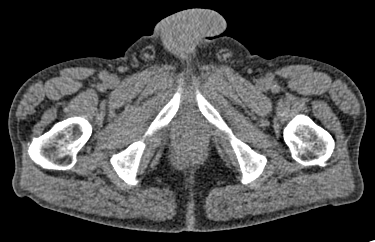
Transverse CT slice, soft-tissue window.
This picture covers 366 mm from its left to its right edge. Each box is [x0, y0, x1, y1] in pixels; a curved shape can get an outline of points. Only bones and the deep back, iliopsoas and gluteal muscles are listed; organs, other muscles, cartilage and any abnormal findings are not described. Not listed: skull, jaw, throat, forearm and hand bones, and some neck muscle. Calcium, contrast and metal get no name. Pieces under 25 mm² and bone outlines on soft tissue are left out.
Pelvis.
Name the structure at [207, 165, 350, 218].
Left gluteus maximus.
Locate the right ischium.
At [110, 139, 145, 184].
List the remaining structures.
Left iliopsoas: [280, 96, 302, 117]
Right ischium and pubic bone: outline 177,92 180,95 179,104 173,117 153,134 146,135 158,113
Right femur: [29, 117, 91, 169]
Right iliopsoas: [69, 90, 97, 114]
Left femur: [284, 114, 334, 165]
Left ischium and pubic bone: outline 197,90 234,137 265,158 262,171 254,180 241,181 240,162 227,139 201,112 195,98
Right gluteus maximus: [24, 168, 171, 218]